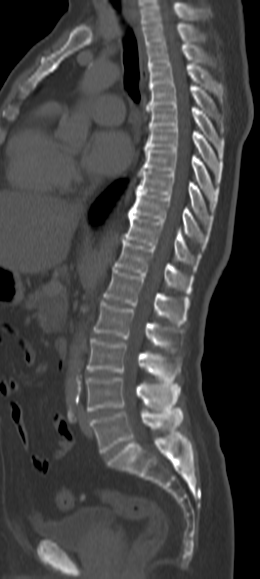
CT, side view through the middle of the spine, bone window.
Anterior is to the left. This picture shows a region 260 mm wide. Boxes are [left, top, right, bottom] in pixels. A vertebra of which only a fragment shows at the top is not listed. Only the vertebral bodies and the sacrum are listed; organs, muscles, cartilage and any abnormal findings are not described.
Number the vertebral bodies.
The vertebral bodies shown are:
- T1: [142, 6, 160, 23]
- T2: [143, 27, 163, 41]
- T3: [148, 45, 168, 62]
- T4: [150, 66, 172, 83]
- T5: [152, 84, 175, 104]
- T6: [152, 108, 177, 125]
- T7: [150, 129, 177, 146]
- T8: [148, 150, 175, 170]
- T9: [142, 171, 174, 194]
- T10: [134, 192, 169, 218]
- T11: [128, 218, 161, 244]
- T12: [119, 244, 151, 273]
- L1: [106, 273, 142, 303]
- L2: [95, 306, 132, 336]
- L3: [89, 341, 125, 371]
- L4: [87, 378, 122, 409]
- L5: [92, 414, 130, 449]
- Sacrum and coccyx: [107, 435, 200, 569]